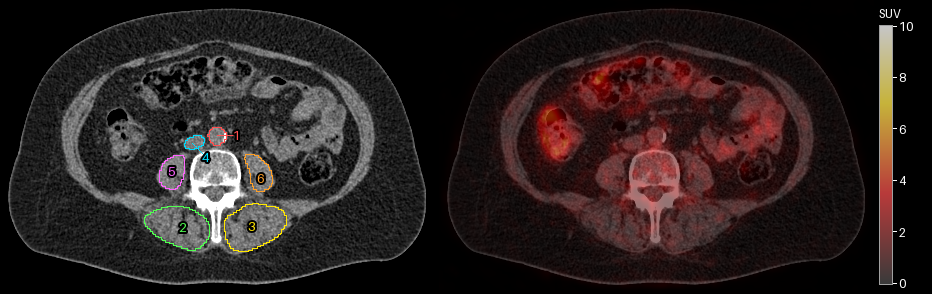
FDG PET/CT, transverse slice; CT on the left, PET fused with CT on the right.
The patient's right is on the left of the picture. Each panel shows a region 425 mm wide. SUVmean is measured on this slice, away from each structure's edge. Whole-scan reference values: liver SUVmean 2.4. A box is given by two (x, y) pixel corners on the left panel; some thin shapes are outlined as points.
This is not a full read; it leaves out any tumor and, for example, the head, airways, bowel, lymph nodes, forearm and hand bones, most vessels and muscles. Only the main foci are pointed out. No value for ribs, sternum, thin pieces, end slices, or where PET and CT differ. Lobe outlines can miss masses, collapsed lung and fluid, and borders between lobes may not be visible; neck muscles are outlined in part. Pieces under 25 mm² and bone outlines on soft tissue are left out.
Abdominal level.
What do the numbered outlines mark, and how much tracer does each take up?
1: aorta, SUVmean about 1.9, below the liver
2: right deep back muscles, SUVmean about 0.9
3: left deep back muscles, SUVmean about 0.8
4: inferior vena cava
5: right psoas, SUVmean about 1.4
6: left psoas, SUVmean about 1.4
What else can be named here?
Vertebra: (185, 150)-(243, 242); SUVmean about 2.0
There is also increased uptake at (103, 109)-(117, 121), (155, 73)-(165, 83), (104, 132)-(110, 146) and (114, 147)-(121, 155) (highest among them: peak SUV 5.1 in this picture), outside the named organs.